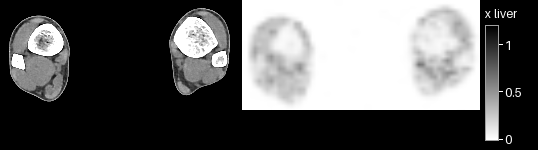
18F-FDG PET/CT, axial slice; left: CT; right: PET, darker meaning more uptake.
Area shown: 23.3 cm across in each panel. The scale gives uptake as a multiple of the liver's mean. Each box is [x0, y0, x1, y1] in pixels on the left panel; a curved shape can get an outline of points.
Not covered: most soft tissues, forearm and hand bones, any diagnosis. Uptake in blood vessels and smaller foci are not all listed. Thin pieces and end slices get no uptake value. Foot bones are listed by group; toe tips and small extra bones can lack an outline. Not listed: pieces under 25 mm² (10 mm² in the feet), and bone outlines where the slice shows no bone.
The slice passes through the lower legs.
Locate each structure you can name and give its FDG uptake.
Left fibula at [211, 51, 227, 67]. Right fibula at [11, 54, 24, 68]. Left tibia, [174, 17, 218, 57], about 0.1 x liver. Right tibia, [27, 23, 62, 56], about 0.1 x liver.